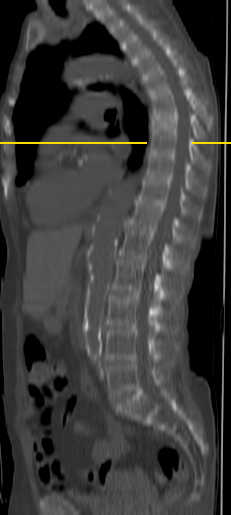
Sagittal CT along the spine; the yellow line, broken over the vertebra, marks the level of the next picture.
The line runs through the body of T9.
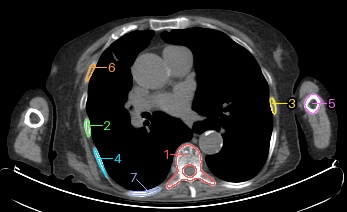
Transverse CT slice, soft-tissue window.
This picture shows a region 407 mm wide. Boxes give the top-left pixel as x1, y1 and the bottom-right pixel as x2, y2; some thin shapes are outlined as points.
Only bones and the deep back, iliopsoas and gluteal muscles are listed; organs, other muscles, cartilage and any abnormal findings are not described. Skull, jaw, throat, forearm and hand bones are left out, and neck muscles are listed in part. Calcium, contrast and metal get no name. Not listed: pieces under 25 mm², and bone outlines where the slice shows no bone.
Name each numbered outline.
1: T9 vertebra
2: right 7th rib
3: left 7th rib
4: right 8th rib
5: left humerus
6: right 5th rib
7: right 9th rib
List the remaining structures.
Part of T8: x1=190 y1=186 x2=194 y2=195
Left 5th rib: x1=233 y1=38 x2=251 y2=52
Left 6th rib: x1=262 y1=70 x2=271 y2=84
Left 8th rib: x1=269 y1=132 x2=275 y2=158
Left 9th rib: x1=223 y1=181 x2=250 y2=187
Right 6th rib: x1=81 y1=94 x2=86 y2=108
Sternum: x1=150 y1=20 x2=177 y2=29
Right humerus: x1=25 y1=108 x2=43 y2=127
Left deep back muscles: x1=195 y1=182 x2=219 y2=194
Right deep back muscles: x1=164 y1=184 x2=188 y2=196